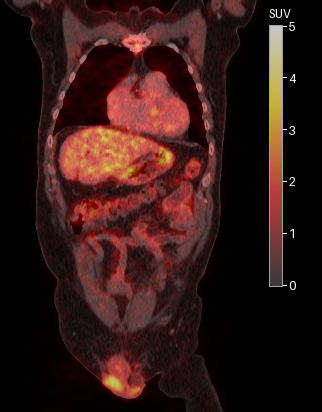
18F-FDG PET/CT, coronal slice; PET fused with CT.
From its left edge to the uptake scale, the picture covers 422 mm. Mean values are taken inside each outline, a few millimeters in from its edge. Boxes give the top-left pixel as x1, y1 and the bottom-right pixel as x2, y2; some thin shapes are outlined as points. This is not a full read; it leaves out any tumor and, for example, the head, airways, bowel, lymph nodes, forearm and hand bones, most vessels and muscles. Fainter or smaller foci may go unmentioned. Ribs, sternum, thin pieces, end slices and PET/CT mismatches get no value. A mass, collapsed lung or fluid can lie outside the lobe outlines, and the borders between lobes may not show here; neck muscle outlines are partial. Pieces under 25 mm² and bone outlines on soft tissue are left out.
The plane lies in the front part of the trunk.
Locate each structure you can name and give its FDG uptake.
The liver is at x1=59 y1=127 x2=160 y2=184, SUVmean about 2.3. Left lower lobe: x1=195 y1=137 x2=207 y2=147. Right middle lobe, x1=54 y1=82 x2=115 y2=132, SUVmean about 0.4. The left upper lobe is at outline 152,47 170,49 183,60 200,103 200,119 203,124 204,136 198,136 195,139 189,138 190,114 187,103 166,80 166,75 160,70 154,70 148,66 144,59 145,52, SUVmean about 0.5. Right upper lobe, x1=71 y1=45 x2=132 y2=87, SUVmean about 0.5. The stomach is at x1=113 y1=148 x2=173 y2=184, SUVmean about 1.6. Myocardium x1=148 y1=94 x2=189 y2=138: SUVmean about 1.7. The right atrium is at x1=105 y1=82 x2=130 y2=124, SUVmean about 1.6. The left ventricle is at x1=160 y1=101 x2=184 y2=132, SUVmean about 1.7. Right ventricle, x1=123 y1=77 x2=168 y2=134, SUVmean about 1.4. Pulmonary artery at x1=148 y1=73 x2=159 y2=78. Sternum at x1=123 y1=34 x2=148 y2=51. Right ribs: x1=96 y1=39 x2=103 y2=46 and x1=80 y1=56 x2=85 y2=63 and x1=69 y1=73 x2=74 y2=81 and x1=60 y1=92 x2=64 y2=98 and x1=53 y1=109 x2=58 y2=119 and x1=48 y1=137 x2=51 y2=145. The left ribs are at x1=166 y1=45 x2=177 y2=51 and x1=187 y1=66 x2=191 y2=74 and x1=196 y1=84 x2=200 y2=91 and x1=201 y1=103 x2=205 y2=111 and x1=204 y1=122 x2=208 y2=130 and x1=209 y1=144 x2=212 y2=154 and x1=204 y1=172 x2=209 y2=184.